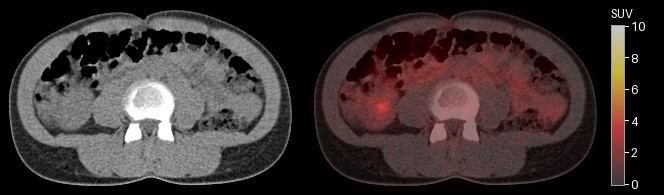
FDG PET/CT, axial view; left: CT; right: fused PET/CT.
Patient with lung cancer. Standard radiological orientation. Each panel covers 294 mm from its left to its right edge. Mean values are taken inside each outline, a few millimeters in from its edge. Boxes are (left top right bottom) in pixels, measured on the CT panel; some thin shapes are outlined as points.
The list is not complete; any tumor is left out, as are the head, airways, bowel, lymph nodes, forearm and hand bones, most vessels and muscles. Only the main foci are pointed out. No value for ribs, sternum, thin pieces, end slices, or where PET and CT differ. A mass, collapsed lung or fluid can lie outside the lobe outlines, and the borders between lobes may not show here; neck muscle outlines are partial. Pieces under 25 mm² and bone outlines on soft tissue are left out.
The slice passes through the abdomen.
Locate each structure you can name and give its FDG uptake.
On this slice:
Right kidney: (61 103 89 126); mean SUV 2.2
Aorta: (150 69 160 76)
IVC: (130 70 141 77)
Left paraspinal muscles: (156 135 217 174); mean SUV 0.5
Right paraspinal muscles: (82 138 146 176); mean SUV 0.5
Left psoas muscle: (173 80 201 125); mean SUV 0.8
Right psoas muscle: (93 83 121 125); mean SUV 0.8
Vertebrae (parts of two levels): (127 83 173 140) and (125 123 138 142) and (131 130 140 139) and (159 132 164 137)